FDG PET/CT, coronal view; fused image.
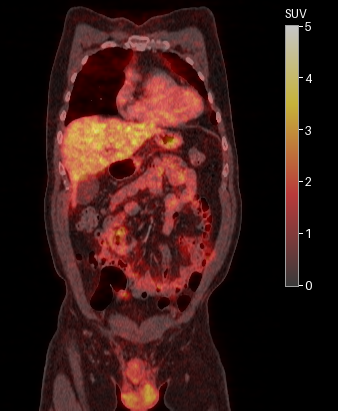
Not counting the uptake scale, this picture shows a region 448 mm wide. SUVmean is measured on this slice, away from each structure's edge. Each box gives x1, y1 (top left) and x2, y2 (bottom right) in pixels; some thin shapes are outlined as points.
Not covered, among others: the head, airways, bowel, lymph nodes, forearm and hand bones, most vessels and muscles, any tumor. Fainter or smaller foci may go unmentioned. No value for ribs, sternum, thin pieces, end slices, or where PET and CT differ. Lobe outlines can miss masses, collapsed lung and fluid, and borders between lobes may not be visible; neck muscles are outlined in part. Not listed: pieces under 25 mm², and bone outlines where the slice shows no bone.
The plane lies in the front part of the trunk.
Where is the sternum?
At x1=128 y1=36 x2=149 y2=50.
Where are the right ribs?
At x1=101 y1=41 x2=109 y2=48 and x1=82 y1=56 x2=86 y2=63 and x1=70 y1=73 x2=75 y2=82 and x1=66 y1=92 x2=69 y2=100 and x1=60 y1=111 x2=65 y2=119 and x1=57 y1=131 x2=61 y2=142 and x1=58 y1=161 x2=64 y2=174.
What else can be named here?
Liver: x1=62 y1=116 x2=163 y2=207; SUVmean about 2.6
Left ventricle: x1=178 y1=94 x2=198 y2=113; SUVmean about 1.9
Left ribs: x1=186 y1=58 x2=192 y2=65 and x1=197 y1=73 x2=202 y2=80 and x1=208 y1=94 x2=211 y2=102 and x1=215 y1=113 x2=219 y2=121 and x1=222 y1=137 x2=226 y2=149 and x1=222 y1=163 x2=226 y2=175
Myocardium: x1=166 y1=86 x2=203 y2=121; SUVmean about 1.8
Portal and splenic vein: x1=105 y1=143 x2=112 y2=147
Aorta: x1=125 y1=69 x2=137 y2=80
Stomach: x1=108 y1=156 x2=140 y2=179 and x1=154 y1=131 x2=182 y2=149; SUVmean about 1.4
Right middle lobe: x1=65 y1=83 x2=119 y2=123; SUVmean about 0.5
Right ventricle: x1=131 y1=73 x2=182 y2=127; SUVmean about 1.8
Right upper lobe: x1=75 y1=49 x2=130 y2=85; SUVmean about 0.7
Left upper lobe: outline 168,53 176,54 180,60 195,71 196,76 202,83 206,97 203,97 192,83 188,82 184,76 171,67 171,62 164,55 and x1=211 y1=113 x2=215 y2=123; SUVmean about 0.7
Gallbladder: x1=76 y1=173 x2=98 y2=204; SUVmean about 1.1
Right atrium: x1=115 y1=84 x2=130 y2=115; SUVmean about 1.6